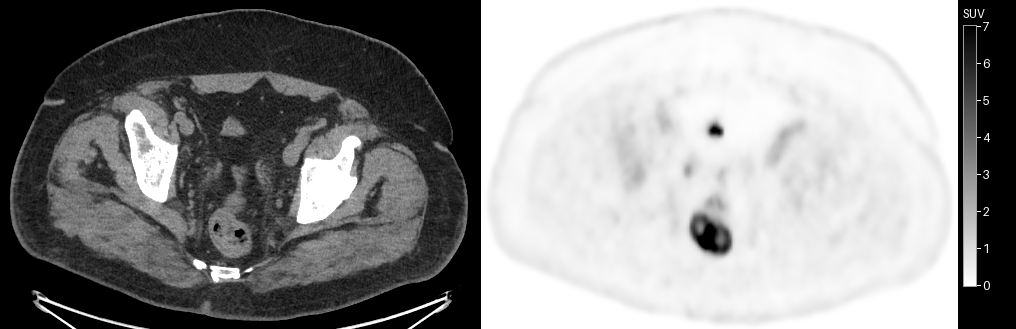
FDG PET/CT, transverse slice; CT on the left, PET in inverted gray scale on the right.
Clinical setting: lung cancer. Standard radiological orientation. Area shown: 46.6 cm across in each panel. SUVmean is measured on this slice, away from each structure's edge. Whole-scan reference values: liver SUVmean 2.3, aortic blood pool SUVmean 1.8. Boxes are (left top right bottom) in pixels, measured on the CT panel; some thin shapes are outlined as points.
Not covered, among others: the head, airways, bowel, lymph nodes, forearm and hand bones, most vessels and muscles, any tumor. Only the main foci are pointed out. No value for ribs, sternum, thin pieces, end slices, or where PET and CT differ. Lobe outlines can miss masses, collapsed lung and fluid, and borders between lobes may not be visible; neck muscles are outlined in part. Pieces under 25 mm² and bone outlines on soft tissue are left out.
Pelvic level.
The left external iliac artery is at (296 132 310 148). Right external iliac artery: (174 112 184 122). Left external iliac vein (283 141 300 165): SUVmean 1.6, below the liver. Right external iliac vein at (180 119 193 135). Left gluteus maximus (251 225 415 290): SUVmean 0.5. The right gluteus maximus is at (52 192 194 286), SUVmean 0.5. Left gluteus medius, (358 156 422 227), SUVmean 0.6. The right gluteus medius is at (54 126 99 195), SUVmean 0.5. The left gluteus minimus is at outline 372,150 382,152 384,159 363,205 353,215 335,218 359,181 365,157, SUVmean 0.6. The right gluteus minimus is at (96 118 137 191), SUVmean 0.6. The left iliopsoas is at (308 122 366 157), SUVmean 0.6. Right iliopsoas (119 96 176 143): SUVmean 0.7. The left ilium and acetabulum are at (297 136 358 223), SUVmean 0.9. Right ilium (125 110 176 201): SUVmean 1.3. Sacrum at (210 266 239 280) and (194 261 205 268).
There is also increased uptake at (210 215 249 253) and (228 125 241 135) (brightest of these: peak above SUV 7, the top of the scale), outside the named organs.